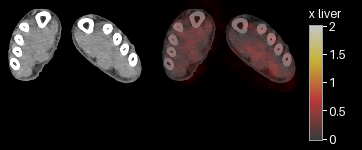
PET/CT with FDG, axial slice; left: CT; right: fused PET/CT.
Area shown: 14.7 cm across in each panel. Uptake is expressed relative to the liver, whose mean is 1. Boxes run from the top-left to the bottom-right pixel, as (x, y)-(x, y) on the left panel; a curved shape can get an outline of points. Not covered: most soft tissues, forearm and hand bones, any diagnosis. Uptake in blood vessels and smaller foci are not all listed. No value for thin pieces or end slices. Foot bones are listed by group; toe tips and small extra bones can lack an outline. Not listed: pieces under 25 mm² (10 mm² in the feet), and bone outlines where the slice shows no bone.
The slice passes through the ankles or feet.
| Structure | Location | Uptake |
|---|---|---|
| left metatarsal bones | (113, 33)-(136, 66) and (78, 18)-(93, 33) and (103, 24)-(112, 33) | mean uptake 0.2 times the liver's |
| right metatarsal bones | (10, 34)-(23, 69) and (35, 11)-(50, 27) and (20, 22)-(28, 31) | - |